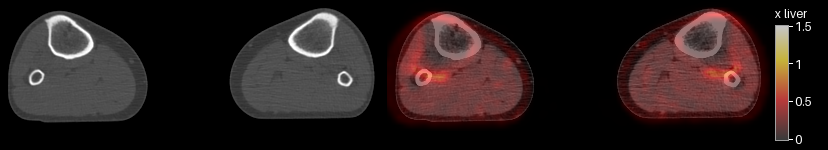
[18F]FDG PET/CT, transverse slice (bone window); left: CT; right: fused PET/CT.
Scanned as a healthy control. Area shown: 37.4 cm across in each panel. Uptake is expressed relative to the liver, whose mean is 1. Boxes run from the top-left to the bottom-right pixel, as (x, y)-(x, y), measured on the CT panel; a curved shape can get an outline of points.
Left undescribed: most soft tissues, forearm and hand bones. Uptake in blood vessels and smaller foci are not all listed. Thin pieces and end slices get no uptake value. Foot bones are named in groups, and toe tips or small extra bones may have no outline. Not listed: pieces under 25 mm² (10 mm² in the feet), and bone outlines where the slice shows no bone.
The slice passes through the lower legs.
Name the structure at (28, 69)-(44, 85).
Right fibula, mean uptake 0.5 times the liver's.
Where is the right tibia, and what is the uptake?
At (45, 14)-(93, 59); mean uptake 0.1 times the liver's.
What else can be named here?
Left tibia: (288, 11)-(338, 58); mean uptake 0.1 times the liver's
Left fibula: (337, 70)-(352, 86)